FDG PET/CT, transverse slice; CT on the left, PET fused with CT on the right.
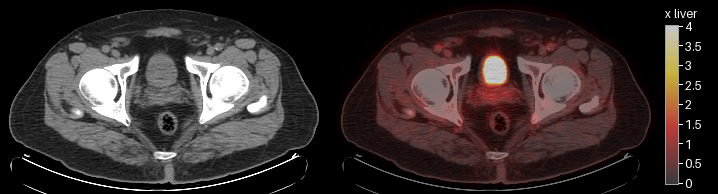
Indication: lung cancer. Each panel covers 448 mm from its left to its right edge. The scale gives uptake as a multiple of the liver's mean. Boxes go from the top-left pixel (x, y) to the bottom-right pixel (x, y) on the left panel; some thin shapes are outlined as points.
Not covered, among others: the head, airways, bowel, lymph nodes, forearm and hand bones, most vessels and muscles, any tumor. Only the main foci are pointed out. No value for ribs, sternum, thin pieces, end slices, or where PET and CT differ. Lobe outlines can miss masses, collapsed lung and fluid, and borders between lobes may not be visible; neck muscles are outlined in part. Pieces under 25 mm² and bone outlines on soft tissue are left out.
Pelvis.
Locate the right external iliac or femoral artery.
At (102, 45) to (109, 52).
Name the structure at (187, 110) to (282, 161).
Left gluteus maximus, mean uptake 0.3 times the liver's.
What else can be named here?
Right hip bone around the acetabulum: outline (135, 57) (138, 59) (136, 70) (127, 78) (123, 97) (124, 110) (129, 120) (126, 125) (99, 113) (93, 107) (112, 100) (116, 88) (120, 86) (118, 79) (105, 68) (128, 63); mean uptake 0.5 times the liver's
Right external iliac or femoral vein: (111, 50) to (119, 57)
Left hip bone around the acetabulum: outline (186, 58) (218, 65) (217, 70) (208, 76) (205, 86) (207, 94) (210, 98) (215, 96) (232, 105) (229, 109) (202, 123) (199, 121) (204, 105) (200, 79) (188, 69); mean uptake 0.4 times the liver's
Right iliopsoas: (80, 48) to (107, 63); mean uptake 0.4 times the liver's
Right gluteus maximus: (49, 117) to (143, 164); mean uptake 0.3 times the liver's
Left femoral artery: (214, 43) to (222, 50)
Right gluteus minimus: (65, 88) to (82, 109)
Urinary bladder: (146, 53) to (177, 87); peak over 4 x liver, where the scale ends
Left femur: (210, 66) to (248, 104) and (248, 95) to (266, 112); mean uptake 0.2 times the liver's
Coccyx or lowest sacrum: (155, 152) to (175, 158)
Left iliopsoas: (217, 46) to (245, 63); mean uptake 0.3 times the liver's
Right gluteus medius: (45, 72) to (70, 116); mean uptake 0.4 times the liver's
Right femur: (79, 68) to (116, 106); mean uptake 0.2 times the liver's
Left femoral vein: (206, 47) to (213, 55)